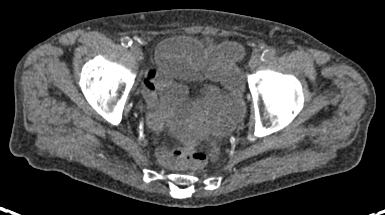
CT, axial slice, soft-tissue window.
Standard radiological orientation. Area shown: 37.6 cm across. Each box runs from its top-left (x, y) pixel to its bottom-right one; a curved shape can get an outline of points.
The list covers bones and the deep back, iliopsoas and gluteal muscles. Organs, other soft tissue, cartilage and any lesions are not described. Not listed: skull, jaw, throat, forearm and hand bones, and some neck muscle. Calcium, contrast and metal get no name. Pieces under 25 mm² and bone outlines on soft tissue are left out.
Pelvic level.
Labeled structures:
Left ilium and acetabulum: (247, 70) to (303, 136)
Right ilium and acetabulum: (79, 56) to (135, 124)
Sacrum: (167, 174) to (197, 198) and (204, 177) to (220, 189) and (144, 170) to (164, 181)
Left gluteus maximus: outline (330, 139) (341, 142) (326, 163) (292, 170) (237, 189) (225, 186) (227, 179) (242, 168) (281, 154) (311, 150)
Right gluteus maximus: outline (35, 122) (86, 134) (105, 150) (128, 160) (140, 173) (141, 183) (132, 186) (77, 159) (45, 152) (36, 142)
Left gluteus medius: (281, 90) to (360, 144)
Right gluteus medius: (22, 63) to (71, 124) and (87, 125) to (100, 133)
Left gluteus minimus: outline (327, 83) (334, 85) (332, 98) (300, 129) (282, 136)
Right gluteus minimus: outline (56, 63) (63, 65) (94, 113) (76, 106) (56, 86) (53, 81)
Left iliopsoas: (267, 51) to (314, 72)
Right iliopsoas: (79, 31) to (131, 64)